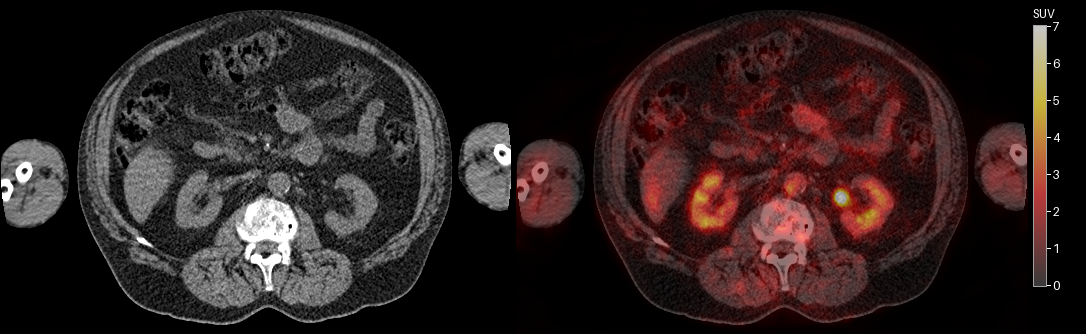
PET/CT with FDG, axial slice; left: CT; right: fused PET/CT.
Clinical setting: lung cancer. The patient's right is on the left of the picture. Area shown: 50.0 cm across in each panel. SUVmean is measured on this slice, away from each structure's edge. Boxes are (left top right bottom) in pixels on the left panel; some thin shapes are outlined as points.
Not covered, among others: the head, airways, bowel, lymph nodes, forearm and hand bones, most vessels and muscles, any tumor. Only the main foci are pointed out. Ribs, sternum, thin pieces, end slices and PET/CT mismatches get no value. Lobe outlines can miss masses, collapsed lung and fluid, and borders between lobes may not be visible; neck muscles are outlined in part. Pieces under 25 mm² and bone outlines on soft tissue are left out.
Abdominal level.
Structures:
- Left kidney: (324 174 376 234); SUVmean about 2.9
- Right kidney: (175 171 222 227); SUVmean about 3.3
- Liver: (124 148 171 222); SUVmean about 1.4
- Pancreas: (226 137 256 161); SUVmean about 1.3
- Aorta: (268 171 290 194); SUVmean about 2.5
- Inferior vena cava: (243 169 259 179)
- Left deep back muscles: (275 260 347 302); SUVmean about 0.7
- Right deep back muscles: (188 262 260 304); SUVmean about 1.1
- Left psoas: (298 211 319 247); SUVmean about 1.1
- Right psoas: (215 217 234 247); SUVmean about 0.8
- Vertebrae (parts of two levels): (246 198 296 264) and (238 229 263 239) and (244 243 254 259) and outline 254,254 263,259 268,259 274,254 280,256 279,262 275,262 270,271 270,290 266,288 266,280 260,266 251,261 251,256; SUVmean about 1.4
- Right rib: (137 237 151 245)
Increased uptake in or close to the left kidney lies at (318 189 333 205) and (348 210 358 224); highest among them: peak over SUV 7, where the scale ends. Increased uptake in or close to the right kidney lies at (180 193 189 200), (185 218 194 225) and (191 180 199 184); brightest of these: peak SUV 4.6 in this picture.